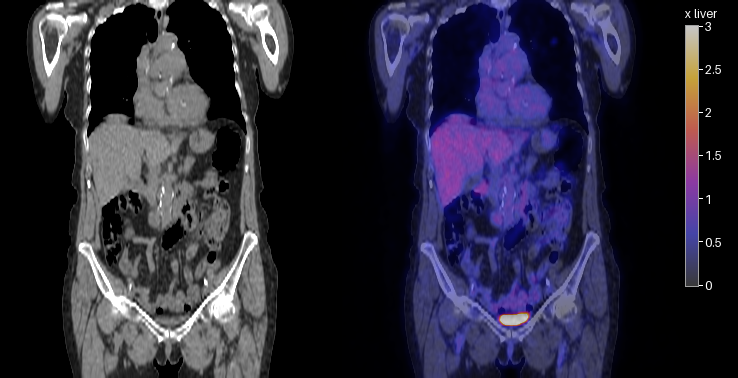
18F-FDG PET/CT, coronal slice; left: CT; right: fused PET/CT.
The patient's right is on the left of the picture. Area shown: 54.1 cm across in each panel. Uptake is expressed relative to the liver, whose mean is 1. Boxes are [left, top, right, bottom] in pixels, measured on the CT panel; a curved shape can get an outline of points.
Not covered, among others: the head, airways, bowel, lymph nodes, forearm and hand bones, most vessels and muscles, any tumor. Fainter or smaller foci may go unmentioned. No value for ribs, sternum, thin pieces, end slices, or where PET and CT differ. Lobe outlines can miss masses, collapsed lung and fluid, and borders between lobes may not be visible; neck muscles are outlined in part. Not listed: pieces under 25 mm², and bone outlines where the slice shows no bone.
The plane lies in the middle of the trunk.
Bladder, [155, 316, 187, 324], peak above the display maximum of 3 x liver. The gallbladder is at [122, 181, 132, 190]. Liver [89, 116, 185, 205]: mean uptake on this slice 1.0 times the whole liver's mean. The lower lobe of the left lung is at [208, 78, 245, 130], about 0.1 x liver. Lower lobe of the right lung: [88, 128, 89, 133]. Middle lobe of the right lung, [89, 81, 136, 130], about 0.2 x liver. The upper lobe of the left lung is at [167, 0, 233, 96], about 0.2 x liver. The upper lobe of the right lung is at [90, 6, 154, 90], about 0.2 x liver. The pancreas is at [145, 169, 158, 202] and [183, 156, 194, 174], about 0.5 x liver. Stomach with its contents [189, 128, 214, 152]: about 0.5 x liver. Heart muscle: outline 181,84 198,84 199,87 202,87 207,97 209,105 204,121 201,121 200,124 175,124 170,118 168,103 173,109 174,115 179,116 180,119 189,119 191,122 192,119 197,119 200,115 203,105 201,97 195,90 192,90 191,86 181,86. The left atrium is at [173, 87, 177, 93]. Right atrium, [132, 84, 163, 121], about 0.7 x liver. Left ventricle, [167, 87, 202, 121], about 0.7 x liver. The right ventricle is at [157, 116, 171, 124]. Aorta [159, 175, 173, 221] and [157, 34, 174, 49] and [154, 81, 165, 96]: about 0.7 x liver. The left external iliac artery is at [205, 278, 207, 286]. Right external iliac artery: [128, 284, 132, 290]. The left external iliac or femoral vein is at [204, 284, 208, 293]. Right external iliac or femoral vein at [128, 291, 133, 299]. The IVC is at [151, 131, 158, 133]. Portal or splenic vein: [148, 162, 154, 171]. The pulmonary artery is at [154, 50, 184, 74], about 0.7 x liver. Left gluteus medius, [250, 247, 263, 305], about 0.3 x liver. Right gluteus medius: [78, 269, 84, 290]. The left gluteus minimus is at [239, 262, 251, 308], about 0.3 x liver. Right gluteus minimus at [84, 259, 96, 299]. Left iliopsoas muscle, outline 238,250 239,255 219,286 216,287 216,290 209,290 208,272 211,272 212,275 217,275 218,272 230,265 and [225, 316, 239, 336], about 0.3 x liver. Right iliopsoas muscle, [103, 269, 126, 296] and [98, 319, 115, 333], about 0.3 x liver. Left pelvic bone outline 247,231 255,234 257,243 245,256 232,299 222,299 215,306 215,315 211,315 210,318 197,318 196,321 192,322 189,330 180,337 180,340 173,340 173,337 170,336 170,331 180,328 188,319 191,319 194,312 198,311 207,297 215,293 217,287 221,286 222,281 234,268: about 0.4 x liver. The right iliac bone, acetabulum and pubis are at outline 80,244 90,244 97,265 108,281 113,296 126,297 130,303 135,303 141,312 145,312 151,322 155,322 156,325 167,331 166,340 158,340 157,334 152,333 144,321 125,318 114,303 107,296 104,296 92,271 91,262 83,252 80,252, about 0.5 x liver. The left femur is at [214, 300, 234, 321], about 0.2 x liver. The right femur is at [112, 306, 118, 315]. Left humerus, [252, 3, 278, 65], about 0.3 x liver. The right humerus is at [39, 12, 67, 77], about 0.3 x liver. The left scapula is at [229, 3, 252, 24], about 0.4 x liver. The right scapula is at [65, 16, 85, 27] and [48, 3, 61, 11]. Vertebrae (parts of two levels): [149, 0, 158, 2] and [157, 3, 163, 5]. The right ribs are at [114, 9, 122, 15] and [97, 19, 104, 24] and [88, 31, 93, 40] and [86, 47, 90, 55] and [86, 62, 89, 71] and [87, 78, 90, 93] and [86, 106, 90, 118] and [84, 131, 87, 149] and [88, 181, 89, 186]. Left ribs at [210, 3, 217, 8] and [223, 16, 227, 21] and [228, 28, 232, 36] and [232, 47, 236, 55] and [234, 62, 237, 71] and [235, 81, 240, 96] and [243, 112, 246, 121] and [246, 137, 249, 152].